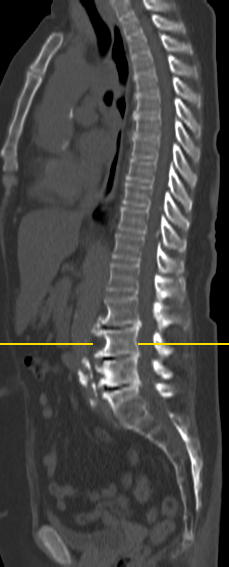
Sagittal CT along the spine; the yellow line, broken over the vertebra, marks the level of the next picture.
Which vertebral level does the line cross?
The line crosses the L3 vertebral body.
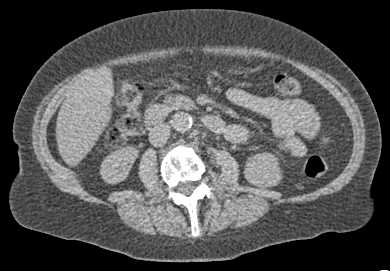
CT, axial slice, soft-tissue window.
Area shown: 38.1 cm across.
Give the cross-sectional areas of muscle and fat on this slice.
Visceral fat: 168 cm²
Skeletal muscle: 113 cm², mean density 11 HU
Subcutaneous fat: 257 cm²